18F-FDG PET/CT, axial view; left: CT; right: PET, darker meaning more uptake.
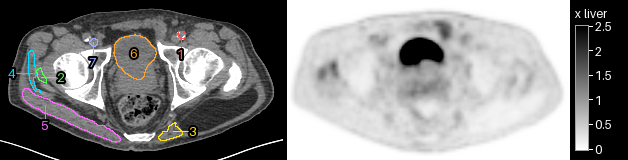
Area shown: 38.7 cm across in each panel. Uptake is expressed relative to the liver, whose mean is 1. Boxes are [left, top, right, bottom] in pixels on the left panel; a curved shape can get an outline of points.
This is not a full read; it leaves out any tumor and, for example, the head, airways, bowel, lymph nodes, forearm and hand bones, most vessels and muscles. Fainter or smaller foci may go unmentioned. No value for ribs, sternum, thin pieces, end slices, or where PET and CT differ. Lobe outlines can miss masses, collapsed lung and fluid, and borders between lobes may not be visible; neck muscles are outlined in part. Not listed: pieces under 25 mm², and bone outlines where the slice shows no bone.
Pelvic level.
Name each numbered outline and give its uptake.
1: left femoral artery
2: right gluteus minimus
3: left gluteus maximus, about 0.3 x liver
4: right gluteus medius
5: right gluteus maximus, about 0.3 x liver
6: bladder, peak above the display maximum of 2.5 x liver
7: right external iliac or femoral vein
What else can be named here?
Right external iliac or femoral artery: [83, 34, 90, 40]
Left femoral vein: [171, 35, 179, 43]
Left iliopsoas muscle: [188, 28, 210, 46]; about 0.4 x liver
Right iliopsoas muscle: [60, 34, 83, 48]; about 0.4 x liver
Left pelvic bone around the acetabulum: outline 157,42 165,46 187,49 185,58 183,56 178,64 177,73 183,81 186,79 205,87 202,92 174,108 171,108 175,92 174,80 168,63 159,55; about 0.5 x liver
Right pelvic bone around the acetabulum: [66, 48, 110, 108]; about 0.6 x liver
Coccyx or lowest sacrum: [126, 133, 153, 140]; about 0.2 x liver
Left femur: [183, 47, 241, 91]; about 0.3 x liver
Right femur: [53, 52, 88, 88]; about 0.3 x liver
Increased uptake in or close to the bladder lies at [113, 38, 156, 65]; peak above the display maximum of 2.5 x liver.